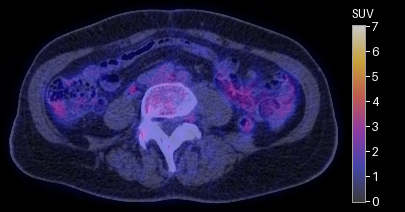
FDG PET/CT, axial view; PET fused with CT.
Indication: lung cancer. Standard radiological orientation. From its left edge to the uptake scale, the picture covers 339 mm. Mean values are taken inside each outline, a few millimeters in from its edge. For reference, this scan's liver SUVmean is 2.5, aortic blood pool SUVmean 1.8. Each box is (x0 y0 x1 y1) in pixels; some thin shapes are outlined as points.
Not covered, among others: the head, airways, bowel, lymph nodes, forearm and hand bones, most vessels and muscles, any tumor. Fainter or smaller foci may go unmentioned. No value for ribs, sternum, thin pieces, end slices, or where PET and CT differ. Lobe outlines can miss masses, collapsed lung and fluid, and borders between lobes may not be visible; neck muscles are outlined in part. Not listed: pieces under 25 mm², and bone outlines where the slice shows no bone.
The slice passes through the abdomen.
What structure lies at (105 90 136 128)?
Right psoas, SUVmean 0.9.
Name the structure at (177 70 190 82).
Left common iliac artery.
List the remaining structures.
Left psoas: (196 84 230 123); SUVmean 0.8
Left deep back muscles: (179 138 233 183); SUVmean 0.9
Right deep back muscles: (108 141 164 185); SUVmean 0.8
Right common iliac artery: (160 63 173 74)
Vertebrae (parts of two levels): (140 83 195 171) and (183 124 201 137); SUVmean 1.9